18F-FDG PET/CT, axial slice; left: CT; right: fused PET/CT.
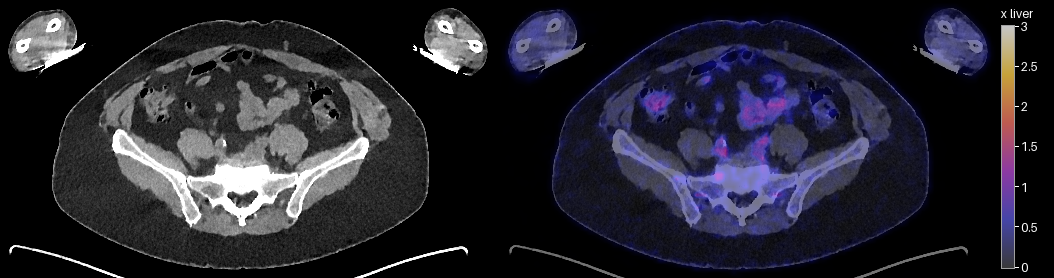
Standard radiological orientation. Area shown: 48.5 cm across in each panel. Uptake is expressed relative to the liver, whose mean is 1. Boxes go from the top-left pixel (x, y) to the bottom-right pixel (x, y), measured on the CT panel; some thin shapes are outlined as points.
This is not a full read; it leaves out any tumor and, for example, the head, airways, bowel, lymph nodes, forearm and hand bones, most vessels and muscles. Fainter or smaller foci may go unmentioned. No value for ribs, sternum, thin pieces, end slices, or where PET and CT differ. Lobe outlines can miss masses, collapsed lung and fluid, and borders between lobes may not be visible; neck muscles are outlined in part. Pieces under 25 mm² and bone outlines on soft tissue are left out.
Pelvis.
[{"structure": "left iliac artery", "location": "(256, 137) to (267, 147)"}, {"structure": "right iliac artery", "location": "(216, 137) to (226, 145)"}, {"structure": "left iliac vein", "location": "(245, 143) to (266, 159)"}, {"structure": "right iliac vein", "location": "(213, 146) to (224, 158)"}, {"structure": "left deep back muscles", "location": "(248, 208) to (286, 233)", "uptake": "mean uptake 0.3 times the liver's"}, {"structure": "right deep back muscles", "location": "(202, 209) to (237, 233)", "uptake": "mean uptake 0.3 times the liver's"}, {"structure": "left gluteus medius", "location": "(305, 162) to (360, 205)", "uptake": "mean uptake 0.1 times the liver's"}, {"structure": "right gluteus medius", "location": "outline (118, 155) (161, 175) (174, 189) (180, 205) (173, 207) (131, 181) (116, 164)", "uptake": "mean uptake 0.1 times the liver's"}, {"structure": "left psoas", "location": "(268, 125) to (304, 159)", "uptake": "mean uptake 0.2 times the liver's"}, {"structure": "left iliacus", "location": "outline (345, 142) (351, 142) (351, 144) (331, 158) (309, 167) (301, 167) (301, 163) (308, 157)"}, {"structure": "right psoas", "location": "(179, 129) to (212, 159)", "uptake": "mean uptake 0.2 times the liver's"}, {"structure": "right iliacus", "location": "outline (136, 139) (146, 140) (177, 155) (183, 162) (183, 170) (153, 158)", "uptake": "mean uptake 0.1 times the liver's"}, {"structure": "left ilium", "location": "outline (359, 137) (368, 139) (368, 150) (363, 158) (345, 162) (318, 176) (307, 188) (297, 218) (288, 215) (288, 202) (298, 185) (299, 174) (334, 159)", "uptake": "mean uptake 0.4 times the liver's"}, {"structure": "right ilium", "location": "outline (118, 129) (123, 129) (156, 162) (184, 175) (187, 190) (200, 212) (195, 224) (188, 224) (178, 192) (164, 174) (113, 150) (113, 134)", "uptake": "mean uptake 0.4 times the liver's"}, {"structure": "sacrum", "location": "(187, 165) to (297, 225)", "uptake": "mean uptake 0.5 times the liver's"}]